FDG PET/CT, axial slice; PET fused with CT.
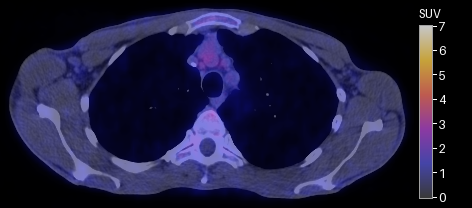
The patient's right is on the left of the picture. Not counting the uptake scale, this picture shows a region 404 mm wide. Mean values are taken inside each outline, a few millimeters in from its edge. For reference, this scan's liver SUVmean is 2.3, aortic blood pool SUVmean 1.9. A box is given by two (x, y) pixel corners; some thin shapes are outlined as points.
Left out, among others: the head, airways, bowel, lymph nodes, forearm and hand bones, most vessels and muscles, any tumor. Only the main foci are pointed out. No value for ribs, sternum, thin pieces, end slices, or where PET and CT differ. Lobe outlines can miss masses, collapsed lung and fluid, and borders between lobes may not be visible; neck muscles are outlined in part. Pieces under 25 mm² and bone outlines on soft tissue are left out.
Chest.
Lower lobe of the left lung at (236, 143)-(292, 167). The upper lobe of the left lung is at (217, 31)-(336, 162), mean SUV 0.4, well below the liver. Upper lobe of the right lung, (89, 34)-(207, 161), mean SUV 0.4, well below the liver. Left paraspinal muscles, (211, 163)-(242, 184), mean SUV 0.8. The right paraspinal muscles are at (168, 162)-(201, 182), mean SUV 0.8. Left scapula at outline (377, 120) (381, 121) (381, 128) (362, 137) (354, 153) (332, 176) (331, 188) (307, 185) (295, 191) (299, 185) (330, 173) (353, 150) (364, 123). The right scapula is at outline (39, 105) (58, 113) (60, 131) (74, 155) (92, 169) (117, 179) (118, 186) (104, 175) (91, 174) (84, 179) (75, 176) (73, 159) (53, 122) (40, 116), mean SUV 1.0. Sternum: (186, 12)-(240, 31). Vertebrae (parts of two levels), (194, 111)-(224, 134) and outline (196, 135) (221, 137) (222, 148) (238, 157) (242, 165) (234, 167) (221, 159) (205, 164) (193, 157) (174, 164) (171, 161) (174, 155) (193, 146) and (202, 175)-(207, 182), mean SUV 1.6. The right ribs are at (108, 48)-(124, 65) and (82, 97)-(88, 111) and (86, 129)-(96, 145) and (160, 131)-(192, 161) and (112, 158)-(153, 171). The left ribs are at (303, 48)-(318, 62) and (337, 89)-(344, 100) and (333, 115)-(341, 131) and (224, 134)-(240, 155) and (300, 149)-(319, 167).